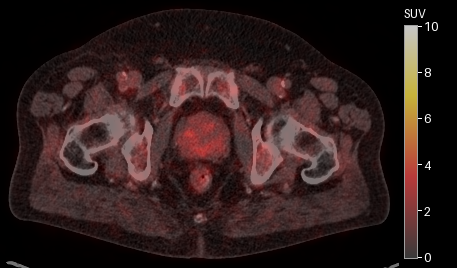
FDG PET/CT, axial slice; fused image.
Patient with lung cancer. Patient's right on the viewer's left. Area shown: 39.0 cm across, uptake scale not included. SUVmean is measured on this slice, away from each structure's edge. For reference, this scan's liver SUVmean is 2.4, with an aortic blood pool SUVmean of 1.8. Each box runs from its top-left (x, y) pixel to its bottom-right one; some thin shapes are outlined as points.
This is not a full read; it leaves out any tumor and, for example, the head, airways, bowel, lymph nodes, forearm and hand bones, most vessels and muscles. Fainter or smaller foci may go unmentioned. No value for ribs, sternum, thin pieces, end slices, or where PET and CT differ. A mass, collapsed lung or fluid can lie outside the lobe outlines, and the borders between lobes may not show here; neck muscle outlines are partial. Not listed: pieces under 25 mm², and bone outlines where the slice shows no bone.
The slice passes through the pelvis.
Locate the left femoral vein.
At (267, 78) to (279, 90).
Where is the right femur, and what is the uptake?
At (59, 113) to (136, 174); mean SUV 0.5.
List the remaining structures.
Left femoral artery: (281, 79) to (291, 87)
Right iliopsoas muscle: (84, 85) to (111, 110); mean SUV 0.9
Right femoral artery: (116, 73) to (126, 81)
Left acetabulum and ischium: (250, 119) to (282, 184); mean SUV 1.6
Right femoral vein: (129, 73) to (140, 84)
Left femur: (266, 114) to (338, 183); mean SUV 0.6
Right gluteus maximus: (35, 170) to (174, 237); mean SUV 0.7
Left iliopsoas muscle: (297, 93) to (322, 126); mean SUV 1.0
Left pubis: (206, 70) to (239, 109); mean SUV 1.5
Right acetabulum and ischium: (123, 122) to (152, 180); mean SUV 1.4
Right pubis: (169, 67) to (202, 106); mean SUV 1.4
Left gluteus maximus: (224, 174) to (365, 237); mean SUV 0.7
Coccyx or lowest sacrum: (195, 215) to (203, 221)